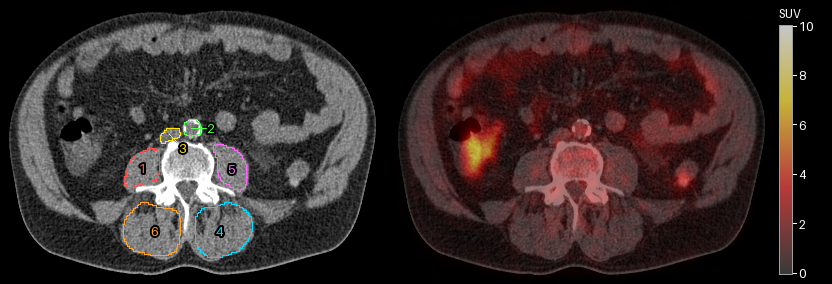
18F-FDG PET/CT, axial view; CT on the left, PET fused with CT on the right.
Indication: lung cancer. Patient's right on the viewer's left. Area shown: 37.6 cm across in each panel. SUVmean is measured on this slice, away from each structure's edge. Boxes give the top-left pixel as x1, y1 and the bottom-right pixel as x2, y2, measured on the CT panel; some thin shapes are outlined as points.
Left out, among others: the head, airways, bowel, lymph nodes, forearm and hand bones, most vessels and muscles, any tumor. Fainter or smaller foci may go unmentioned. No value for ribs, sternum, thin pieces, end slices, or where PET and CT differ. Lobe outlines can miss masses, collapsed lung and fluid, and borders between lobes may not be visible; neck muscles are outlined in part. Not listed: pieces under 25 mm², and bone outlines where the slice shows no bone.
The slice passes through the abdomen.
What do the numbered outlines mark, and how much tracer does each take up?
1: right psoas, SUVmean 1.0
2: aorta, SUVmean 2.5
3: inferior vena cava
4: left deep back muscles, SUVmean 0.8
5: left psoas, SUVmean 1.1
6: right deep back muscles, SUVmean 0.8
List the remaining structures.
Vertebrae (parts of two levels): outline 170,142 188,142 206,148 212,158 209,180 234,193 218,192 219,198 213,203 212,196 205,191 197,194 200,184 196,180 178,180 174,187 188,205 185,228 186,210 179,195 170,191 157,203 154,192 137,191 138,187 159,185 164,180 161,162 and x1=166 y1=193 x2=174 y2=203 and x1=200 y1=195 x2=209 y2=201; SUVmean 2.2
There is increased uptake at x1=75 y1=130 x2=106 y2=172 (peak SUV 7.6 in this picture).